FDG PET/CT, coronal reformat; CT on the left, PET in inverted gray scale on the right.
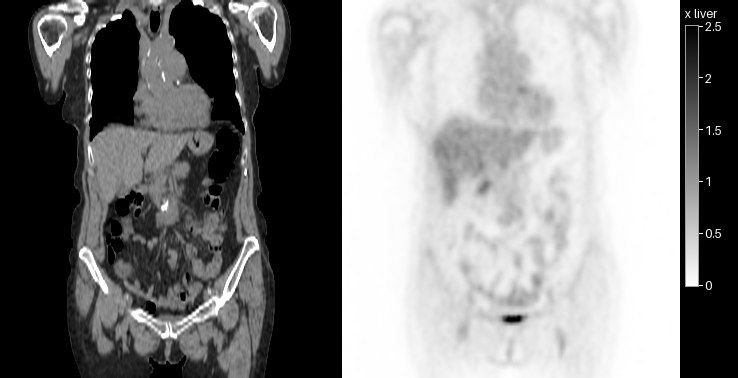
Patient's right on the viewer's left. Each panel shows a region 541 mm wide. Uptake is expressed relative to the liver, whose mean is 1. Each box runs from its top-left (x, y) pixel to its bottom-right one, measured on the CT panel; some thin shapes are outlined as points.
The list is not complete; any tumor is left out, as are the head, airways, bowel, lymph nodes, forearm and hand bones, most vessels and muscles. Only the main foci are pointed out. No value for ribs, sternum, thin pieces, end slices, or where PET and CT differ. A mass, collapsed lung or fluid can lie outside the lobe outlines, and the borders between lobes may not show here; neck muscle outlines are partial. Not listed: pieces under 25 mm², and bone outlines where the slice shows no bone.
The plane lies in the front part of the trunk.
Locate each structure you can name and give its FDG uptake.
On this slice:
Urinary bladder: (159, 316) to (181, 321); peak above 2.5 times the liver's mean, the top of the scale
Gallbladder: (116, 181) to (129, 196); mean uptake 0.4 times the liver's
Liver: (92, 125) to (192, 205); mean uptake on this slice 0.9 times the whole liver's mean
Left lower lobe: (212, 87) to (243, 130); mean uptake 0.2 times the liver's
Right middle lobe: (90, 84) to (136, 133); mean uptake 0.2 times the liver's
Left upper lobe: (169, 0) to (234, 96); mean uptake 0.2 times the liver's
Right upper lobe: (91, 12) to (139, 93); mean uptake 0.2 times the liver's
Pancreas: (148, 172) to (164, 196) and (173, 162) to (189, 177); mean uptake 0.5 times the liver's
Stomach: (187, 131) to (213, 155); mean uptake 0.5 times the liver's
Myocardium: outline (177, 84) (198, 84) (199, 87) (203, 87) (204, 93) (207, 94) (210, 100) (210, 118) (207, 124) (202, 124) (201, 127) (182, 127) (169, 115) (165, 100) (173, 106) (174, 111) (185, 122) (201, 122) (205, 115) (205, 100) (198, 91) (194, 90) (193, 86) (182, 86) (181, 90) (176, 90)
Right atrium: (132, 84) to (160, 121); mean uptake 0.6 times the liver's
Left ventricle: (165, 87) to (204, 121); mean uptake 0.7 times the liver's
Right ventricle: (150, 100) to (181, 130); mean uptake 0.6 times the liver's
Aorta: (143, 34) to (173, 96) and (161, 197) to (168, 211); mean uptake 0.7 times the liver's
Left external iliac or femoral artery: (207, 287) to (210, 293)
Right femoral artery: (116, 325) to (119, 330)
Right external iliac or femoral artery: (124, 294) to (127, 299)
Left external iliac or femoral vein: (204, 291) to (209, 302)
Right external iliac or femoral vein: (126, 297) to (132, 308)
Right femoral vein: (122, 319) to (126, 327)
Pulmonary artery: (161, 53) to (186, 77); mean uptake 0.7 times the liver's
Left gluteus medius: (251, 253) to (260, 299); mean uptake 0.2 times the liver's
Left gluteus minimus: (239, 262) to (250, 302); mean uptake 0.3 times the liver's
Right gluteus minimus: (86, 269) to (89, 277)
Left iliopsoas: outline (237, 256) (237, 261) (223, 284) (221, 293) (217, 293) (214, 296) (211, 293) (212, 284) (216, 278) (220, 278) (221, 275) (228, 271) (230, 266) (234, 265) and (222, 312) to (237, 330); mean uptake 0.3 times the liver's
Right iliopsoas: (99, 275) to (123, 327); mean uptake 0.3 times the liver's
Left ilium, acetabulum and pubic bone: outline (246, 237) (255, 237) (257, 249) (245, 259) (231, 296) (228, 299) (221, 300) (215, 315) (210, 315) (209, 318) (202, 318) (201, 321) (193, 321) (184, 330) (181, 330) (177, 336) (170, 336) (169, 325) (173, 325) (174, 322) (184, 322) (185, 319) (193, 315) (193, 312) (198, 311) (199, 306) (204, 306) (205, 303) (208, 303) (211, 297) (222, 296) (228, 278) (239, 261); mean uptake 0.4 times the liver's
Right ilium: outline (83, 247) (90, 250) (93, 261) (97, 266) (97, 271) (103, 283) (106, 284) (107, 293) (104, 293) (98, 281) (92, 277) (86, 262) (80, 258) (79, 253); mean uptake 0.5 times the liver's
Right pubic bone: outline (134, 309) (146, 312) (146, 315) (150, 316) (153, 322) (164, 322) (168, 328) (168, 336) (161, 336) (150, 324) (145, 324) (144, 321) (137, 321) (136, 318) (133, 318) (132, 312); mean uptake 0.5 times the liver's
Right clavicle: (65, 3) to (86, 11); mean uptake 0.3 times the liver's
Left humerus: (247, 0) to (276, 52); mean uptake 0.3 times the liver's
Right humerus: (38, 16) to (67, 55); mean uptake 0.3 times the liver's
Left scapula: (229, 3) to (249, 11)
Right scapula: (50, 3) to (65, 15) and (74, 12) to (85, 24); mean uptake 0.3 times the liver's
Vertebra: (149, 0) to (162, 5)
Right ribs: (111, 16) to (120, 21) and (97, 25) to (104, 30) and (88, 37) to (93, 46) and (86, 53) to (90, 61) and (87, 69) to (90, 77) and (88, 87) to (91, 102) and (86, 116) to (91, 124) and (88, 147) to (93, 161)
Left ribs: (193, 0) to (203, 5) and (211, 9) to (219, 15) and (223, 19) to (227, 24) and (228, 31) to (233, 43) and (232, 53) to (235, 61) and (234, 69) to (237, 77) and (235, 91) to (240, 105) and (243, 119) to (246, 127) and (242, 150) to (246, 161)